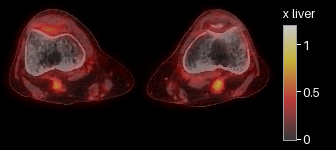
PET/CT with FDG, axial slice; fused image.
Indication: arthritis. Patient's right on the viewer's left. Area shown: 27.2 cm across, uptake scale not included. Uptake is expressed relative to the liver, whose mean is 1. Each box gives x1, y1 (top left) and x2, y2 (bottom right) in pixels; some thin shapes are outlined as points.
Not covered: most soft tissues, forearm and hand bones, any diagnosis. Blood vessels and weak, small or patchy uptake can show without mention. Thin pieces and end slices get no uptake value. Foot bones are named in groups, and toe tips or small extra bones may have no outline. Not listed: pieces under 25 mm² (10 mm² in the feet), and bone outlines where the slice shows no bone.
Knee region.
Left femur, x1=182 y1=25 x2=250 y2=74, mean uptake 0.1 times the liver's. Right femur x1=24 y1=27 x2=86 y2=75: mean uptake 0.1 times the liver's. The left patella is at x1=211 y1=18 x2=229 y2=26.